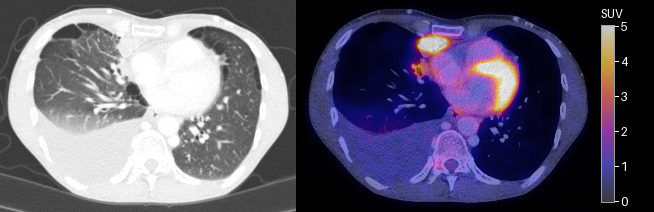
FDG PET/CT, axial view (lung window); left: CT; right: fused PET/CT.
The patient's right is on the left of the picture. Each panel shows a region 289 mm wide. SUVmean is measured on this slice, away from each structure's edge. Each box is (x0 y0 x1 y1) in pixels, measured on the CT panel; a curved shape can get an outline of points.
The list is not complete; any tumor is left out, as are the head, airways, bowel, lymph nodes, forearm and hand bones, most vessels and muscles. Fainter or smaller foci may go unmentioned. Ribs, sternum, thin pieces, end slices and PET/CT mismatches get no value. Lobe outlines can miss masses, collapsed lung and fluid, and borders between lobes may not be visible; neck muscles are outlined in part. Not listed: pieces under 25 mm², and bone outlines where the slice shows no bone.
The slice passes through the chest.
Anatomy and uptake:
Left lower lobe: (172 110 253 180); SUVmean about 0.5
Right lower lobe: (34 60 147 153); SUVmean about 0.8
Right middle lobe: (40 24 128 90) and (52 130 131 180); SUVmean about 0.6
Left upper lobe: (188 27 260 136); SUVmean about 0.3
Right upper lobe: (57 25 70 33)
Myocardium: outline 203,57 219,65 220,87 211,103 195,109 195,104 211,89 211,70 178,72 174,68; peak over SUV 5, where the scale ends
Left atrium: (148 85 194 110); SUVmean about 1.4
Right atrium: (131 50 163 87); SUVmean about 1.7
Left ventricle: (169 70 211 103); SUVmean about 3.0
Right ventricle: (155 37 207 70); SUVmean about 1.6
Aorta: (157 116 179 135); SUVmean about 1.4
Left deep back muscles: (155 177 197 198); SUVmean about 0.8
Right deep back muscles: (108 179 147 195); SUVmean about 0.7
Sternum: (131 24 163 35)
Vertebrae (parts of two levels): (132 130 168 175) and (148 176 156 189) and (128 176 134 183); SUVmean about 1.5
Right ribs: (35 31 51 47) and (27 73 33 89) and (31 108 37 124) and (40 137 51 161) and (111 156 133 182) and (66 177 87 189)
Left ribs: (246 40 259 56) and (261 74 267 90) and (260 104 265 118) and (254 130 259 147) and (168 156 199 183) and (221 167 244 187)